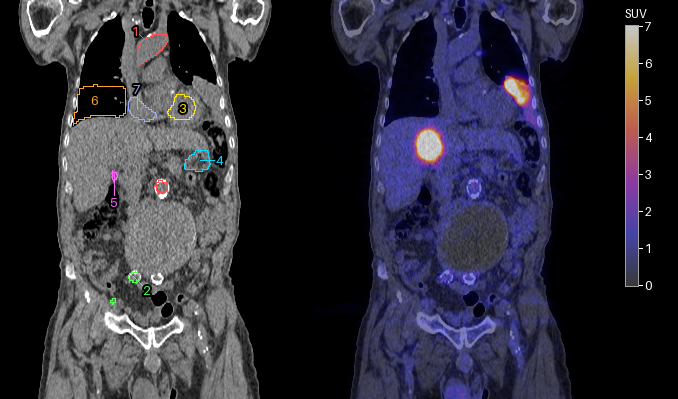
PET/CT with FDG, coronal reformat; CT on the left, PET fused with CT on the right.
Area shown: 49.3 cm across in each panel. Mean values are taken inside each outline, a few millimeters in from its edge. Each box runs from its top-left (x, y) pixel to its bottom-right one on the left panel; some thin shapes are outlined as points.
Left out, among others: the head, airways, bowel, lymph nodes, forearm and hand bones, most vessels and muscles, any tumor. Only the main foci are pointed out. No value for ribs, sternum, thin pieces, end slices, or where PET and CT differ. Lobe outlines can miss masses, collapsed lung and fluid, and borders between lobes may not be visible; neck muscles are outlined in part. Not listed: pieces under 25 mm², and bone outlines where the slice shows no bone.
The plane lies in the middle of the trunk.
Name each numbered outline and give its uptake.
1: aorta, SUVmean about 1.1
2: right iliac or femoral artery, SUVmean about 1.4
3: left ventricle, SUVmean about 0.9
4: stomach, SUVmean about 0.9
5: gallbladder
6: right middle lobe, SUVmean about 0.3
7: right atrium, SUVmean about 0.9
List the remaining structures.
Liver: outline (91, 118) (125, 120) (126, 125) (133, 129) (139, 129) (140, 127) (189, 129) (200, 135) (207, 149) (164, 149) (163, 151) (158, 151) (152, 147) (149, 153) (143, 153) (136, 158) (124, 160) (131, 151) (127, 133) (121, 128) (110, 128) (106, 131) (102, 140) (103, 154) (108, 159) (111, 159) (106, 163) (111, 170) (108, 190) (104, 198) (92, 207) (77, 211) (73, 201) (73, 184) (67, 168) (67, 150) (73, 127) (79, 122) (90, 120); SUVmean about 1.1
Left upper lobe: (167, 11) to (214, 83); SUVmean about 0.2
Right upper lobe: (79, 17) to (123, 87); SUVmean about 0.2
Pancreas: (124, 165) to (145, 203) and (165, 157) to (181, 175); SUVmean about 1.1
Myocardium: outline (182, 88) (191, 90) (200, 99) (202, 115) (197, 123) (193, 125) (173, 125) (166, 117) (167, 114) (174, 120) (189, 120) (194, 115) (196, 110) (195, 101) (189, 95) (177, 93); SUVmean about 0.8
Left atrium: (147, 84) to (174, 111)
Left external iliac or femoral artery: (188, 300) to (198, 314)
Left femoral artery: (198, 326) to (205, 338)
Left iliac artery: (152, 273) to (160, 282)
Left external iliac or femoral vein: (182, 303) to (191, 317)
Right external iliac or femoral vein: (112, 303) to (119, 312)
Inferior vena cava: (126, 116) to (143, 128) and (140, 199) to (148, 205); SUVmean about 1.1
Portal and splenic vein: (107, 157) to (147, 168); SUVmean about 1.3
Pulmonary artery: (140, 58) to (164, 81); SUVmean about 0.9
Left iliopsoas: (206, 285) to (226, 334); SUVmean about 0.4
Right iliopsoas: (77, 279) to (108, 321) and (73, 332) to (92, 351); SUVmean about 0.6
Left pubic bone: (152, 317) to (183, 347); SUVmean about 1.1
Right pubic bone: (104, 311) to (151, 349); SUVmean about 1.1
Right ilium: (65, 264) to (75, 278) and (84, 292) to (87, 301)
Left humerus: (231, 0) to (263, 23); SUVmean about 0.3
Right humerus: (27, 0) to (62, 36); SUVmean about 0.2
Right scapula: (69, 0) to (81, 3)
Right ribs: (104, 11) to (115, 20) and (91, 34) to (95, 40) and (81, 54) to (83, 63) and (76, 79) to (79, 87) and (73, 97) to (76, 108) and (68, 114) to (72, 126) and (65, 135) to (68, 145) and (62, 157) to (65, 169) and (66, 182) to (69, 190)
Left ribs: (179, 11) to (191, 21) and (199, 32) to (204, 40) and (210, 54) to (214, 63) and (217, 77) to (220, 85) and (220, 97) to (223, 108) and (225, 116) to (228, 126) and (229, 137) to (233, 147) and (227, 167) to (231, 179)
There is a focus of increased uptake in the chest, left of the midline, next to the left upper lobe and the myocardium (peak over SUV 7, where the scale ends), at (190, 75) to (218, 106).
There is also increased uptake at (103, 129) to (130, 162) (peak over SUV 7, where the scale ends).